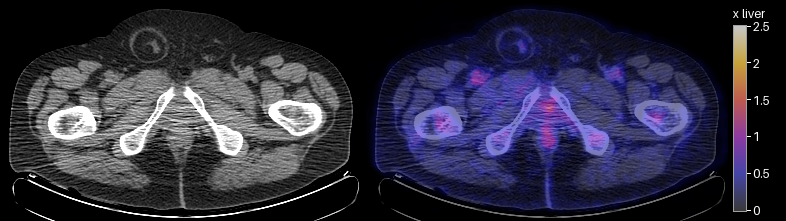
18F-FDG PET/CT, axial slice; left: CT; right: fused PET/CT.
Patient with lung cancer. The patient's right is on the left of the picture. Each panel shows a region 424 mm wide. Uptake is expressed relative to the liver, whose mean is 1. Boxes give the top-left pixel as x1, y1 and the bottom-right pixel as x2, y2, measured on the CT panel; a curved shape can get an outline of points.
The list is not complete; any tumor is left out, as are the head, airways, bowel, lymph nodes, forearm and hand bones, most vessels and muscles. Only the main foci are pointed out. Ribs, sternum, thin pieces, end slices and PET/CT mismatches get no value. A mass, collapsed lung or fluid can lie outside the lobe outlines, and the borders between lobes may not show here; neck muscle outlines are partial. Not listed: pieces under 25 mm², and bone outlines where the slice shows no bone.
The slice passes through the pelvis.
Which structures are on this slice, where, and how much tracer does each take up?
On this slice:
- Left gluteus maximus: x1=211 y1=146 x2=304 y2=190; mean uptake 0.2 times the liver's
- Right gluteus maximus: x1=50 y1=149 x2=146 y2=186; mean uptake 0.3 times the liver's
- Left iliopsoas: x1=262 y1=81 x2=282 y2=98; mean uptake 0.3 times the liver's
- Right iliopsoas: x1=81 y1=91 x2=96 y2=106
- Left ischium and pubic bone: outline 186,86 201,99 205,111 214,123 241,135 241,146 234,155 221,151 216,135 183,94; mean uptake 0.7 times the liver's
- Right inferior pubic (ischiopubic) ramus and ischium: outline 171,88 173,95 146,132 140,150 127,155 120,146 120,137 143,125 155,110 159,97; mean uptake 0.6 times the liver's
- Left femur: x1=268 y1=100 x2=322 y2=136; mean uptake 0.5 times the liver's
- Right femur: x1=47 y1=106 x2=95 y2=140; mean uptake 0.6 times the liver's